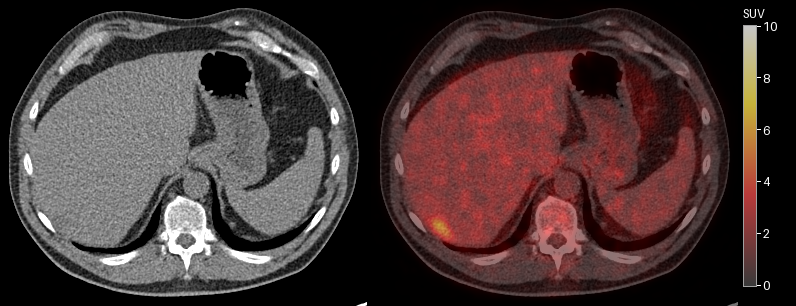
FDG PET/CT, axial slice; left: CT; right: fused PET/CT.
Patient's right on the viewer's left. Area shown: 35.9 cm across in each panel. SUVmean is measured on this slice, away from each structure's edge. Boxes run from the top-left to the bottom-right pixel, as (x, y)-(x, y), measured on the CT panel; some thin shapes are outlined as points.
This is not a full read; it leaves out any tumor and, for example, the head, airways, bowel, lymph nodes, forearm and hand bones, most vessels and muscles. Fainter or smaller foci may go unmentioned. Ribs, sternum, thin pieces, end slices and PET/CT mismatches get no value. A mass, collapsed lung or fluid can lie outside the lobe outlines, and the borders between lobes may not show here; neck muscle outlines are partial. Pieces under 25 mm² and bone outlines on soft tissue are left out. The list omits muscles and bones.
Lower chest and upper abdomen.
[{"structure": "liver", "location": "(31, 50)-(203, 246)", "uptake": "SUVmean 2.2"}, {"structure": "left lower lobe", "location": "outline (214, 200) (220, 221) (228, 232) (252, 244) (272, 244) (279, 237) (307, 224) (279, 246) (235, 249) (215, 227)"}, {"structure": "right lower lobe", "location": "outline (158, 208) (156, 227) (140, 246) (127, 252) (83, 249) (114, 250) (133, 244) (148, 230) (149, 223)"}, {"structure": "spleen", "location": "(226, 127)-(324, 233)", "uptake": "SUVmean 1.9"}, {"structure": "stomach", "location": "(195, 48)-(268, 189)", "uptake": "SUVmean 1.2"}, {"structure": "aorta", "location": "(183, 171)-(210, 196)", "uptake": "SUVmean 1.7"}, {"structure": "inferior vena cava", "location": "(158, 160)-(168, 172)"}]
There is increased uptake at (60, 218)-(79, 237) (peak SUV 6.2 in this picture).